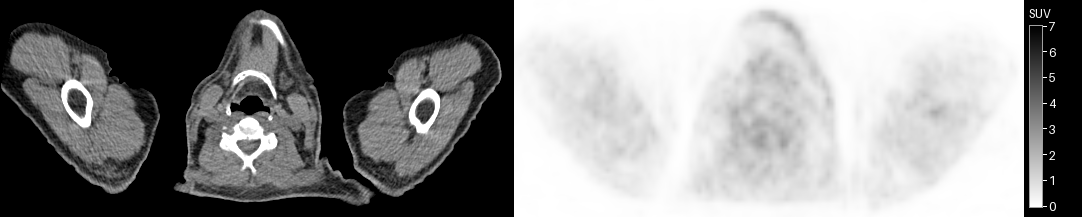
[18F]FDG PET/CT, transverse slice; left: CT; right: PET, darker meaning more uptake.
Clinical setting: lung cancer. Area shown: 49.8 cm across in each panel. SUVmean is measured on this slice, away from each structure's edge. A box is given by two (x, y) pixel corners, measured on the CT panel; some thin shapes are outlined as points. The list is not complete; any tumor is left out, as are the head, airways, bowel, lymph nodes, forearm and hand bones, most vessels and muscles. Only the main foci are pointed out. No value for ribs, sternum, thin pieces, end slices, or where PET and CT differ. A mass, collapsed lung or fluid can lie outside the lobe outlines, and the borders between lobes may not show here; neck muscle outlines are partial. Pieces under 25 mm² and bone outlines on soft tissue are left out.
Middle of the neck.
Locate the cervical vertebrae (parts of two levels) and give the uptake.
At (240, 117)-(257, 128) and outline (235, 126) (243, 135) (254, 135) (260, 127) (263, 137) (274, 133) (276, 145) (264, 148) (251, 160) (254, 172) (248, 165) (243, 168) (243, 158) (237, 152) (220, 146) (223, 133) (233, 135); SUVmean 2.0.
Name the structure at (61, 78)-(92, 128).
Right humerus, SUVmean 1.2.
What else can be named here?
Left deep back muscles (part): (260, 161)-(267, 171)
Left humerus: (409, 88)-(439, 134); SUVmean 1.3